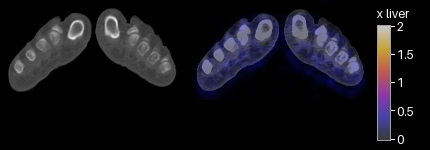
18F-FDG PET/CT, axial slice (bone window); left: CT; right: fused PET/CT.
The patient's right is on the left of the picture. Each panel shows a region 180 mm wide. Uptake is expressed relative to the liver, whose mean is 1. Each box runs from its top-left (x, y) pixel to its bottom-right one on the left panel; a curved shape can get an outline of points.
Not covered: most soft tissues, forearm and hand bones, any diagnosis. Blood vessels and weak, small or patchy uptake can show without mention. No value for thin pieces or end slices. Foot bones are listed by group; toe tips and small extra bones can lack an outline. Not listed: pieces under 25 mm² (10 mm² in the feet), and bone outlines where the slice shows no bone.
Ankle or foot level.
Left metatarsal and toe bones, outline (134, 25) (138, 35) (145, 38) (159, 58) (166, 58) (169, 63) (168, 70) (162, 71) (159, 60) (151, 62) (148, 53) (140, 53) (136, 45) (128, 42) (128, 31) and (104, 14) to (119, 39), about 0.1 x liver. Right metatarsals (36, 31) to (60, 51) and (14, 60) to (23, 73) and (26, 49) to (35, 60) and (67, 34) to (77, 40): about 0.1 x liver. Right toe bones: (68, 19) to (83, 37) and (52, 25) to (61, 32).